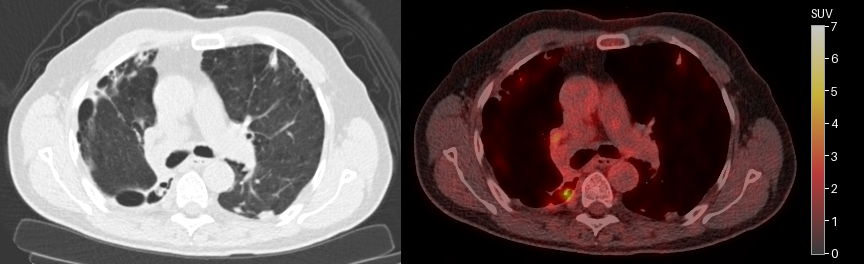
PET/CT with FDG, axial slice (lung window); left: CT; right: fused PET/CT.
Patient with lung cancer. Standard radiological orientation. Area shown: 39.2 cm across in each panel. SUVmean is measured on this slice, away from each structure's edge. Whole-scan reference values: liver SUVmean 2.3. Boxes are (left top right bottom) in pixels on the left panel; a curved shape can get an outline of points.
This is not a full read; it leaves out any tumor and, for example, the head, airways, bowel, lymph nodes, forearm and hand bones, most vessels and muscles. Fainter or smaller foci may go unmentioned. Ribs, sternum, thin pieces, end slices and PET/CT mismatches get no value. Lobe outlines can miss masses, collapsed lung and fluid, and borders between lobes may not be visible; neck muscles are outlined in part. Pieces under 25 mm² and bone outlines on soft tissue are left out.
Chest.
[{"structure": "left lower lobe", "location": "(218 160 317 219)", "uptake": "SUVmean 0.5, well below the liver"}, {"structure": "left upper lobe", "location": "(201 43 323 165)", "uptake": "SUVmean 0.4, well below the liver"}, {"structure": "right upper lobe", "location": "(76 51 158 207)", "uptake": "SUVmean 0.6, well below the liver"}, {"structure": "aorta", "location": "(156 75 194 114) and (202 160 234 191)", "uptake": "SUVmean 1.7, below the liver"}, {"structure": "pulmonary artery", "location": "(195 86 252 161) and (164 129 186 147)", "uptake": "SUVmean 1.6, below the liver"}, {"structure": "left deep back muscles", "location": "(196 225 237 242)", "uptake": "SUVmean 0.9"}, {"structure": "right deep back muscles", "location": "(147 223 186 241)", "uptake": "SUVmean 1.0"}, {"structure": "left scapula", "location": "outline 346,169 354,172 355,175 340,187 335,198 320,210 298,222 300,215 318,209 332,198 337,191 342,173"}, {"structure": "right scapula", "location": "outline 47,147 51,150 52,165 59,179 76,199 89,206 90,213 63,188 55,178 50,165 40,156 39,151"}, {"structure": "sternum", "location": "(192 34 223 49)"}, {"structure": "vertebra", "location": "(178 172 206 207) and (172 214 212 233)", "uptake": "SUVmean 1.7"}, {"structure": "right ribs", "location": "(104 54 129 71) and (73 83 86 107) and (70 132 77 164) and (84 180 106 210)"}, {"structure": "left ribs", "location": "(264 37 294 58) and (318 89 328 121) and (313 162 325 190) and (278 206 301 225)"}]
Focal uptake in the chest, right of the midline, next to the right upper lobe, at (155 188 168 200): peak SUV 4.9 in this picture. There is a focus of increased uptake in the chest, right of the midline (peak SUV 3.4 in this picture), at (149 135 154 141).